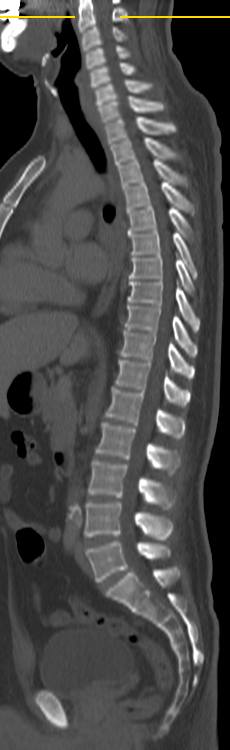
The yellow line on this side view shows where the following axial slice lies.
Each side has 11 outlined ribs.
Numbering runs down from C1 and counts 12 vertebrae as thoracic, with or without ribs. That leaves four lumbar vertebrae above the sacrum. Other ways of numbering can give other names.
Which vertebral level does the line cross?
The slice is at C2.
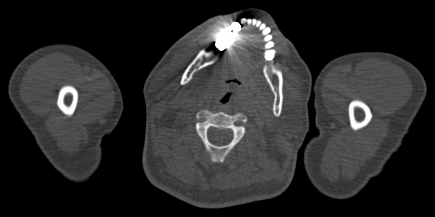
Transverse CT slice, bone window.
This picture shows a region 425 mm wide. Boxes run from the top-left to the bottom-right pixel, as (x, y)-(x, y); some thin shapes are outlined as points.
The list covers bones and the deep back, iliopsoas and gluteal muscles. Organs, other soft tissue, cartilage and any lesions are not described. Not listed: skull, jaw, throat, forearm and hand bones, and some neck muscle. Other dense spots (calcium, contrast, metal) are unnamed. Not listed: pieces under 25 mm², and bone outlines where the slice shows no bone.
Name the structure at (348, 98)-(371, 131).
Left humerus.
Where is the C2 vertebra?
At (196, 111)-(246, 162).
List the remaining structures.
Right humerus: (57, 84)-(78, 116)